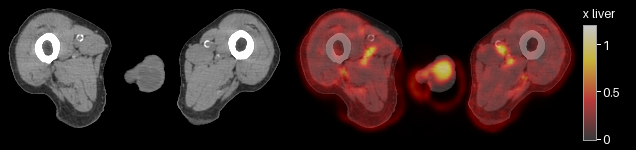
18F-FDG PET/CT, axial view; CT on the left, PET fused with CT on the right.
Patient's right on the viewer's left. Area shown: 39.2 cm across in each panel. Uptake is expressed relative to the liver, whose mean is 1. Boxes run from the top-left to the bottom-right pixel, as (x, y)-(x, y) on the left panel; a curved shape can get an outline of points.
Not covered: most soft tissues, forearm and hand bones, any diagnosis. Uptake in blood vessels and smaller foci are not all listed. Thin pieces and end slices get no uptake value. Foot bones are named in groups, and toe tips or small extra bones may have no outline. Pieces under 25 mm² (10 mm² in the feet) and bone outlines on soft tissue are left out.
Thighs.
Left femur (228, 30)-(253, 59): about 0.1 x liver. Right femur, (35, 33)-(60, 63), about 0.2 x liver.